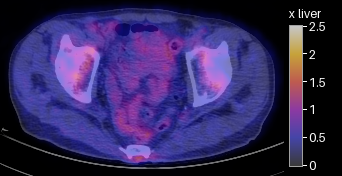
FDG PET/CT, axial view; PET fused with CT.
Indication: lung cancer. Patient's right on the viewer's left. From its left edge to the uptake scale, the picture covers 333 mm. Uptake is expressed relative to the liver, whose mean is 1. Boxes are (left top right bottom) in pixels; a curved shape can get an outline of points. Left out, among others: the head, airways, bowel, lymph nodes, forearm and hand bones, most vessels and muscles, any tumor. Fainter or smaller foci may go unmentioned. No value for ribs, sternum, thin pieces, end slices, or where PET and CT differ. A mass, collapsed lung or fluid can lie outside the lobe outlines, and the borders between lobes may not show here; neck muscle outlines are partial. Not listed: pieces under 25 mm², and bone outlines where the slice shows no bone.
The slice passes through the pelvis.
Left external iliac or femoral artery at (193 32 202 40). Right external iliac artery: (87 28 95 36). The left external iliac or femoral vein is at (185 37 195 48). Right external iliac vein at (94 35 103 47). Left gluteus maximus, (164 109 258 153), mean uptake 0.4 times the liver's. The right gluteus maximus is at outline 26,100 80,116 103,133 114,144 116,151 105,152 65,135 29,111, mean uptake 0.5 times the liver's. The left gluteus medius is at (232 61 266 111), mean uptake 0.4 times the liver's. Right gluteus medius (13 46 43 101): mean uptake 0.5 times the liver's. The left gluteus minimus is at outline 246,54 253,57 246,81 232,98 222,101, mean uptake 0.4 times the liver's. The right gluteus minimus is at (35 44 63 93), mean uptake 0.4 times the liver's. Left iliopsoas (200 28 238 47): mean uptake 0.4 times the liver's. Right iliopsoas, (49 21 93 46), mean uptake 0.6 times the liver's. Left ilium and acetabulum (186 42 231 106): mean uptake 0.7 times the liver's. Right ilium and acetabulum, (55 35 98 102), mean uptake 0.9 times the liver's. The coccyx or lowest sacrum is at (116 144 156 157).